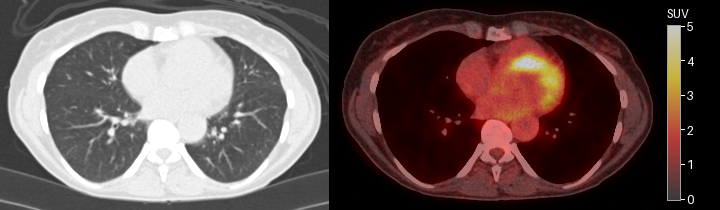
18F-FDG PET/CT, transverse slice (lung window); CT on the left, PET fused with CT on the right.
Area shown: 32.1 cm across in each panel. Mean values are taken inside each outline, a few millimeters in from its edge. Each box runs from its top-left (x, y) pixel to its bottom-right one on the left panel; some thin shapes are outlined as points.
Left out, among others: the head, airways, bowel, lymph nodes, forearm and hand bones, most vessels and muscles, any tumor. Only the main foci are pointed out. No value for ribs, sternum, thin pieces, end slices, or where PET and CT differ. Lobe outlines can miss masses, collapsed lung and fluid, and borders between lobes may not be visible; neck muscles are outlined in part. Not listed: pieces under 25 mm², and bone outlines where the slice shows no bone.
Thoracic level.
On this slice:
Left lower lobe: (185, 87) to (287, 183); SUVmean 0.5
Right lower lobe: (46, 91) to (147, 181); SUVmean 0.5
Right middle lobe: (43, 31) to (156, 101); SUVmean 0.4
Left upper lobe: (212, 36) to (282, 98); SUVmean 0.4
Myocardium: outline (203, 59) (219, 62) (230, 73) (231, 90) (221, 103) (209, 103) (209, 99) (222, 87) (222, 76) (216, 70) (183, 67); SUVmean 4.0
Left atrium: (145, 87) to (207, 115); SUVmean 1.9
Right atrium: (122, 51) to (159, 96); SUVmean 1.6
Left ventricle: (178, 68) to (221, 100); SUVmean 2.3
Right ventricle: (162, 39) to (213, 64); SUVmean 1.9
Aorta: (178, 114) to (205, 141); SUVmean 1.7
Left deep back muscles: (168, 167) to (204, 190); SUVmean 0.8
Right deep back muscles: (129, 168) to (159, 189); SUVmean 0.8
Sternum: (153, 27) to (176, 40)
Vertebrae (parts of two levels): (148, 121) to (179, 161) and (158, 165) to (167, 180)
Right ribs: (51, 45) to (71, 60) and (37, 74) to (45, 92) and (40, 111) to (47, 133) and (124, 144) to (149, 177) and (63, 161) to (99, 187)
Left ribs: (265, 56) to (282, 73) and (288, 91) to (293, 107) and (280, 122) to (288, 143) and (178, 144) to (204, 177) and (229, 162) to (267, 187)